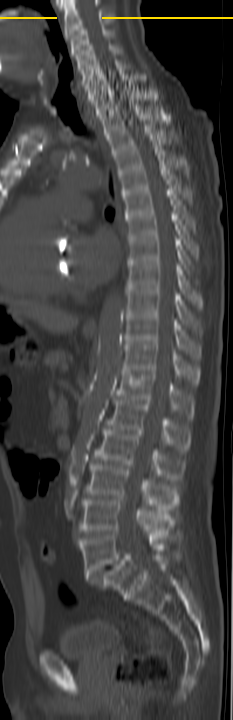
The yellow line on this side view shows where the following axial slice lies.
Level: C2.
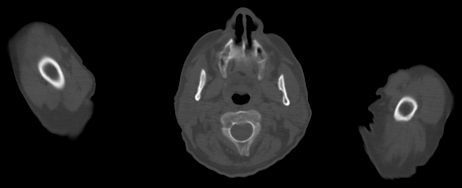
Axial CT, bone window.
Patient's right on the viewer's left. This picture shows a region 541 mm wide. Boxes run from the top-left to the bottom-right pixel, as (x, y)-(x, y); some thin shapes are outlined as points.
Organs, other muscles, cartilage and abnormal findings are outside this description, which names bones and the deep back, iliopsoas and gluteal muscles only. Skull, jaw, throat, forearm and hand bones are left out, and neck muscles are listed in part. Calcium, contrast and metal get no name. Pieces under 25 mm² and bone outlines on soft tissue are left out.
Structures:
C2 vertebra: (221, 110)-(260, 155)
Left humerus: (394, 95)-(416, 121)
Right humerus: (37, 55)-(64, 88)